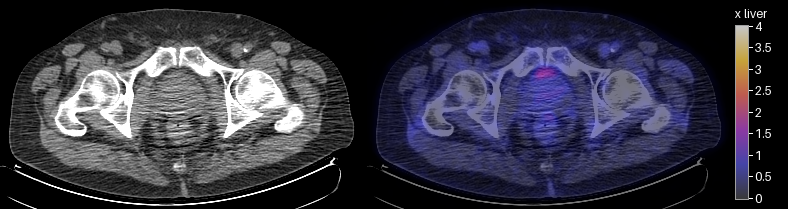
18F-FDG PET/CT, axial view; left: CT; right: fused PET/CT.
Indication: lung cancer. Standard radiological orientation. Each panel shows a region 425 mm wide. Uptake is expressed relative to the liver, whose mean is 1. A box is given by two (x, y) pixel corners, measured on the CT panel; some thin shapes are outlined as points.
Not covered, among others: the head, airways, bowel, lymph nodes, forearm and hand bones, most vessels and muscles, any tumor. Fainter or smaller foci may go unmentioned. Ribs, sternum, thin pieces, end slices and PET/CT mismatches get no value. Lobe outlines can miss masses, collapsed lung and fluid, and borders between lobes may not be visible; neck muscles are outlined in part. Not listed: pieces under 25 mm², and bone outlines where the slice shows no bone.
Pelvis.
Urinary bladder: (169, 71)-(192, 80). The left femoral artery is at (243, 43)-(251, 52). The right femoral artery is at (101, 43)-(109, 51). Left femoral vein: (231, 44)-(242, 57). Right femoral vein: (110, 42)-(122, 54). Left gluteus maximus (198, 128)-(313, 182): mean uptake 0.3 times the liver's. Right gluteus maximus, (45, 134)-(163, 184), mean uptake 0.3 times the liver's. The left iliopsoas is at (248, 50)-(278, 70), mean uptake 0.4 times the liver's. Right iliopsoas, (79, 52)-(104, 66), mean uptake 0.4 times the liver's. Left hip bone outline (187, 47) (198, 47) (208, 59) (218, 65) (241, 69) (241, 75) (230, 84) (231, 96) (255, 110) (259, 116) (224, 137) (228, 110) (222, 78) (215, 71) (203, 75) (189, 66) (180, 65) (180, 50): mean uptake 0.4 times the liver's. The right acetabulum, ischium and pubic bone are at outline (159, 47) (173, 48) (175, 62) (155, 76) (147, 75) (143, 69) (136, 73) (131, 85) (132, 100) (128, 117) (131, 137) (128, 137) (100, 112) (115, 103) (126, 91) (124, 82) (116, 73) (128, 72) (140, 66), mean uptake 0.5 times the liver's. Coccyx or lowest sacrum: (174, 164)-(183, 168). Left femur, (235, 70)-(302, 130), mean uptake 0.2 times the liver's. The right femur is at (55, 70)-(119, 135), mean uptake 0.3 times the liver's.